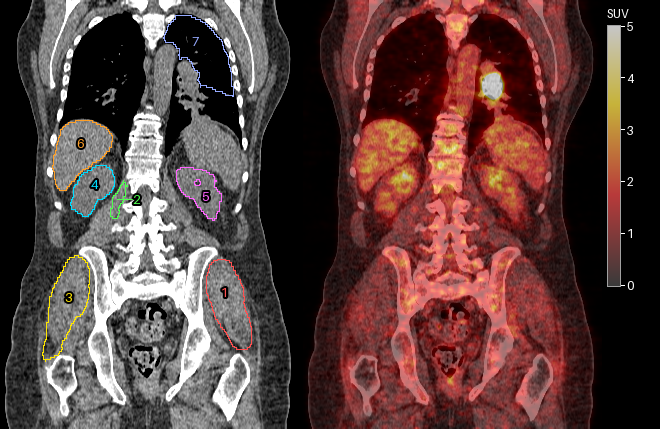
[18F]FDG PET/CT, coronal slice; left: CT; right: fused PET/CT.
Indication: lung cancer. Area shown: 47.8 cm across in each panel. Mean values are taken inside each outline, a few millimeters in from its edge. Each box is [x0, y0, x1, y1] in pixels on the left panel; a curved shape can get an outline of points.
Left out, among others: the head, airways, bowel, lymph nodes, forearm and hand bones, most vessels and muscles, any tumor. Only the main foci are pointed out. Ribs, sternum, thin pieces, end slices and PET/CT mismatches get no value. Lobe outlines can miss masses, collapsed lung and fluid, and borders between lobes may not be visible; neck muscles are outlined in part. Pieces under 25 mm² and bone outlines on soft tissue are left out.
The plane lies in the back part of the trunk.
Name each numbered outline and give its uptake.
1: left gluteus medius, mean SUV 1.1
2: right psoas muscle, mean SUV 1.1
3: right gluteus medius, mean SUV 1.0
4: right kidney, mean SUV 2.4, similar to the liver
5: left kidney, mean SUV 2.2, similar to the liver
6: liver, mean SUV 2.4
7: upper lobe of the left lung, mean SUV 0.6, well below the liver
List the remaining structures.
Lower lobe of the left lung: [165, 112, 180, 154] and outline 236,105 240,140 229,126 215,119 221,118 222,120 231,116 and [201, 86, 221, 93] and [173, 73, 175, 78] and [233, 97, 235, 102]; mean SUV 0.7, well below the liver
Lower lobe of the right lung: [59, 58, 144, 151]; mean SUV 0.7, well below the liver
Upper lobe of the right lung: [71, 11, 143, 76]; mean SUV 0.5, well below the liver
Spleen: [182, 120, 242, 190]; mean SUV 2.1, similar to the liver
Aorta: [152, 45, 175, 115]; mean SUV 1.9, below the liver
Pulmonary artery: [177, 62, 197, 89]; overlapped by the focus
Left gluteus minimus: outline 209,317 226,345 224,349 218,346 212,333 209,331; mean SUV 1.5
Left psoas muscle: outline 167,184 170,185 172,187 172,190 174,191 174,196 178,206 177,214 175,209 175,200 168,196 168,193 165,190 165,185
Left iliac bone, acetabulum and ischium: outline 206,245 217,249 216,256 209,260 203,270 202,286 200,287 202,323 209,335 209,344 200,358 199,366 181,382 179,389 170,397 170,400 166,400 165,393 168,388 180,381 181,358 187,328 189,327 189,320 179,305 185,293 190,255; mean SUV 1.5
Right pelvic bone: outline 86,245 100,249 106,264 109,295 115,308 106,317 105,327 109,346 111,347 112,374 125,395 123,404 116,402 110,392 99,381 95,363 91,359 88,349 88,337 95,325 95,313 93,312 95,279 89,262 79,254 79,249; mean SUV 1.6
Sacrum: [110, 270, 185, 306]; mean SUV 1.7
Left femur: [213, 354, 249, 421] and [203, 350, 207, 357]; mean SUV 0.8
Right femur: [46, 354, 76, 415]; mean SUV 0.7
Left scapula: outline 224,0 239,0 239,16 249,39 252,54 253,83 250,93 248,88 252,80 252,66 247,37 243,33 240,22; mean SUV 1.1
Right scapula: outline 65,0 80,1 71,9 64,22 55,50 51,56 50,70 53,81 53,87 51,87 49,66 52,51 65,16; mean SUV 1.0
Vertebrae (parts of 13 levels): [139, 0, 143, 1] and [161, 0, 165, 1] and [126, 0, 146, 8] and [159, 0, 179, 8] and [147, 13, 159, 16] and [143, 15, 163, 33] and [146, 34, 160, 46] and [135, 114, 158, 119] and [130, 120, 160, 138] and [126, 137, 161, 156] and [126, 157, 159, 177] and [129, 178, 158, 192] and [150, 197, 165, 214] and [124, 200, 141, 216] and outline 133,215 135,215 139,227 147,223 151,225 154,222 154,217 159,215 164,225 172,223 174,228 156,229 153,241 147,229 139,236 139,241 135,237 134,229 129,231 128,229 114,229 112,231 112,227 116,223 121,227 125,227 and [117, 234, 143, 254] and [149, 234, 172, 252] and [114, 255, 139, 274] and [153, 255, 178, 273] and [133, 270, 161, 280]; mean SUV 2.4
Right ribs: [121, 2, 123, 5] and [133, 15, 141, 21] and [88, 17, 100, 27] and [74, 36, 80, 44] and [67, 49, 72, 57] and [63, 64, 69, 72] and [63, 77, 67, 85] and [60, 90, 66, 102] and [57, 111, 61, 121] and [51, 133, 55, 145] and [46, 167, 51, 175] and [54, 202, 59, 209]
Left ribs: [165, 15, 172, 21] and [206, 19, 217, 29] and [224, 39, 230, 48] and [229, 51, 233, 61] and [232, 66, 236, 74] and [234, 81, 239, 91] and [237, 96, 241, 108] and [239, 116, 243, 126] and [242, 139, 247, 149] and [243, 172, 247, 181] and [236, 204, 240, 211]
Increased uptake in or close to the left kidney lies at [193, 176, 196, 179]; SUV up to 4.1 here. On PET there is increased uptake at [99, 172, 106, 179], in or next to the right kidney (SUV up to 4.9 here).
Focal uptake at the edge of the pulmonary artery, at [178, 73, 199, 100]: peak above the display maximum of SUV 5.